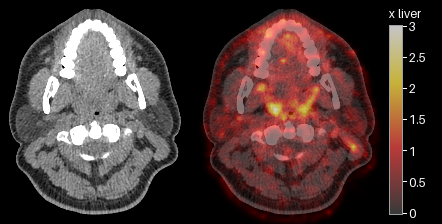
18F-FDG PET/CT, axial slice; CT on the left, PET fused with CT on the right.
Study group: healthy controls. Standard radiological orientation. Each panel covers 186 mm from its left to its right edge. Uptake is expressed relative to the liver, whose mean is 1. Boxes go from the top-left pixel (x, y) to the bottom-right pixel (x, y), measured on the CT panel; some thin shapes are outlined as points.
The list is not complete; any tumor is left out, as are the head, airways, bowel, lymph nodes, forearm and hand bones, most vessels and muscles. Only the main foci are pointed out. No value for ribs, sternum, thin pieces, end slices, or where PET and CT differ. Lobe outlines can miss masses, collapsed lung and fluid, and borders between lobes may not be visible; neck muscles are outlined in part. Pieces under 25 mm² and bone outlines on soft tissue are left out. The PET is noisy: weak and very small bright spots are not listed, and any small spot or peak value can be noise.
Level of the upper cervical spine.
On this slice:
Cervical vertebrae (parts of two levels): (105, 124) to (119, 141) and (70, 125) to (86, 144) and (90, 125) to (99, 138) and (125, 128) to (130, 134) and (57, 132) to (69, 141) and (84, 155) to (93, 160)
A focus of increased uptake lies at the level of the upper neck, right of the midline, in front of the spine, at (73, 102) to (92, 120); peak over 3 x liver, where the scale ends. A focus of increased uptake lies at the level of the upper neck, left of the midline, in front of the spine, at (96, 87) to (124, 116); peak uptake 2.4 times the liver's mean.